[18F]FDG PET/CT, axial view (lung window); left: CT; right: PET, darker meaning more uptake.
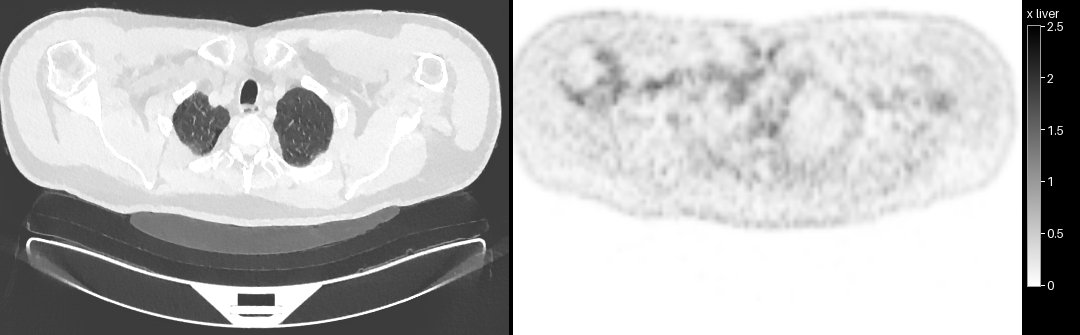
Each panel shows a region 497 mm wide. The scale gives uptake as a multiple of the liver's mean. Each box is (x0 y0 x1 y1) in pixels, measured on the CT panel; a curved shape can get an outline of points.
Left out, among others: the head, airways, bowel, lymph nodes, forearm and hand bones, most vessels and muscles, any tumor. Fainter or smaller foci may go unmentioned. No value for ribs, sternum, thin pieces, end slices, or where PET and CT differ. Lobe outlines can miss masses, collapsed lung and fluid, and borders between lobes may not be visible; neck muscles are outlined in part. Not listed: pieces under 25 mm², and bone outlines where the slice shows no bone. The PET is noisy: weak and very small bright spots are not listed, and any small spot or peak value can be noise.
Level of the thoracic inlet.
Left upper lobe (273 84 335 169): mean uptake 0.2 times the liver's. The right upper lobe is at (170 89 231 158), mean uptake 0.3 times the liver's. Left deep back muscles (252 170 280 193): mean uptake 0.4 times the liver's. Right deep back muscles (212 167 242 190): mean uptake 0.5 times the liver's. Left clavicle (265 40 292 65): mean uptake 0.2 times the liver's. Right clavicle, (199 37 235 65), mean uptake 0.2 times the liver's. Left humerus (418 52 447 91): mean uptake 0.2 times the liver's. Right humerus (47 41 92 95): mean uptake 0.3 times the liver's. Left scapula outline 413,116 418,116 417,125 393,147 386,169 359,186 355,194 348,198 348,192 356,182 375,175 385,165 399,119: mean uptake 0.6 times the liver's. Right scapula outline 89,80 94,81 99,98 106,143 140,170 151,188 144,186 143,178 132,166 113,157 104,145 100,130 91,120 67,106 67,96: mean uptake 0.7 times the liver's. Vertebrae (parts of two levels), (232 116 269 145) and (213 147 280 177) and (244 172 251 192), mean uptake 0.8 times the liver's. Right ribs at (173 83 195 102) and (157 113 171 133) and (188 150 224 170). The left ribs are at (301 75 325 95) and (335 102 347 126) and outline 269,146 289,167 299,171 331,161 333,166 319,177 301,180 279,170 270,157.